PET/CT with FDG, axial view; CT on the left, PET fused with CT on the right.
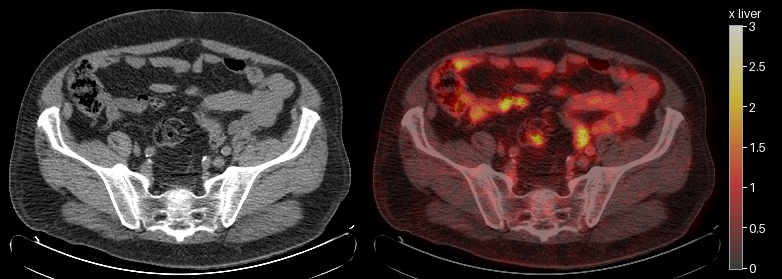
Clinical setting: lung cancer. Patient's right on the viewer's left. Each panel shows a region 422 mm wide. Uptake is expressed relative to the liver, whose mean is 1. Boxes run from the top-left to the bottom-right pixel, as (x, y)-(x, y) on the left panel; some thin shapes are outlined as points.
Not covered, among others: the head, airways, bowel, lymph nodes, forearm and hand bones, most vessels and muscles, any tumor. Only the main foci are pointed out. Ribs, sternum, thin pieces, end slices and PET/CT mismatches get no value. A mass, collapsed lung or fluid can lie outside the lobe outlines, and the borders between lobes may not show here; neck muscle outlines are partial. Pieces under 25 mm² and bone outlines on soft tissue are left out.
Pelvis.
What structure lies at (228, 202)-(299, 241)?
Left gluteus maximus, mean uptake 0.2 times the liver's.
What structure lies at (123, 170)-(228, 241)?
Sacrum, mean uptake 0.4 times the liver's.
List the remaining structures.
Left deep back muscles: (193, 233)-(208, 241)
Right iliopsoas: (65, 132)-(130, 166); mean uptake 0.3 times the liver's
Right gluteus maximus: (61, 202)-(127, 239); mean uptake 0.3 times the liver's
Left iliac vein: (212, 156)-(224, 167)
Right gluteus medius: (37, 145)-(109, 210); mean uptake 0.3 times the liver's
Left gluteus medius: outline (318, 133) (325, 145) (325, 159) (318, 182) (310, 189) (289, 192) (254, 209) (245, 210) (250, 194) (264, 178) (299, 160) (309, 150); mean uptake 0.3 times the liver's
Right iliac artery: (145, 148)-(152, 155)
Right deep back muscles: (149, 230)-(172, 241)
Left ilium: outline (303, 109) (318, 116) (303, 148) (295, 156) (260, 171) (253, 179) (234, 220) (225, 226) (222, 222) (222, 205) (223, 193) (229, 180) (229, 168) (254, 167) (288, 151) (298, 138); mean uptake 0.4 times the liver's
Right iliac vein: (134, 147)-(140, 155)
Left iliac artery: (221, 146)-(230, 155)
Left iliopsoas: (230, 115)-(299, 165); mean uptake 0.3 times the liver's
Right ilium: outline (53, 107) (58, 109) (61, 138) (70, 149) (103, 167) (112, 168) (118, 164) (124, 167) (122, 177) (129, 188) (138, 217) (136, 228) (129, 228) (121, 222) (100, 175) (82, 161) (54, 148) (45, 131) (38, 126) (40, 115); mean uptake 0.4 times the liver's
Further areas of uptake in the abdomen or pelvis: (215, 130)-(221, 144) and (138, 100)-(145, 108); brightest of these: peak uptake 2.3 times the liver's mean.